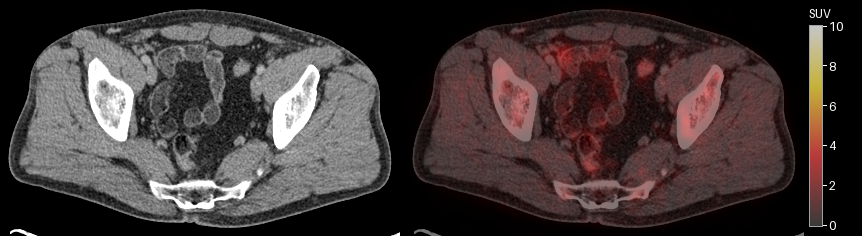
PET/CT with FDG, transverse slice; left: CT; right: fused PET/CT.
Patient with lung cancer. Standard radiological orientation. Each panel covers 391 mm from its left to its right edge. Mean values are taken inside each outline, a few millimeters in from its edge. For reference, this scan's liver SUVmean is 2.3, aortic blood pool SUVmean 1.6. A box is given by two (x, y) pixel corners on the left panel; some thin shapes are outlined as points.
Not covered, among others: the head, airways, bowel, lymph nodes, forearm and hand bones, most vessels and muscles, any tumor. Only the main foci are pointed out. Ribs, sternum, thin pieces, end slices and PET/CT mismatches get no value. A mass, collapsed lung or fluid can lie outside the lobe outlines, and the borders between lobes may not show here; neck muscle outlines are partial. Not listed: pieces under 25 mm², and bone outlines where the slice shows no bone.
Pelvic level.
On this slice:
- Left external iliac artery: (257, 64)-(265, 73)
- Right external iliac artery: (141, 55)-(150, 63)
- Left external iliac vein: (251, 74)-(262, 96)
- Right external iliac vein: (146, 63)-(156, 85)
- Left gluteus maximus: (243, 150)-(374, 211); SUVmean 0.6
- Right gluteus maximus: outline (34, 134) (60, 149) (108, 161) (130, 171) (145, 184) (153, 203) (141, 208) (96, 186) (32, 170) (27, 165) (26, 152); SUVmean 0.6
- Left gluteus medius: (289, 80)-(370, 160); SUVmean 0.8
- Right gluteus medius: (34, 69)-(79, 148); SUVmean 0.8
- Left gluteus minimus: outline (329, 74) (342, 78) (330, 116) (313, 134) (301, 137) (320, 105); SUVmean 0.8
- Right gluteus minimus: (63, 64)-(100, 131); SUVmean 0.9
- Left iliopsoas: (261, 47)-(333, 97); SUVmean 0.8
- Right iliopsoas: (81, 37)-(142, 85); SUVmean 0.9
- Left ilium: (272, 64)-(319, 148); SUVmean 1.9
- Right ilium: (89, 58)-(133, 140); SUVmean 1.6
- Sacrum: (151, 181)-(248, 208); SUVmean 0.8